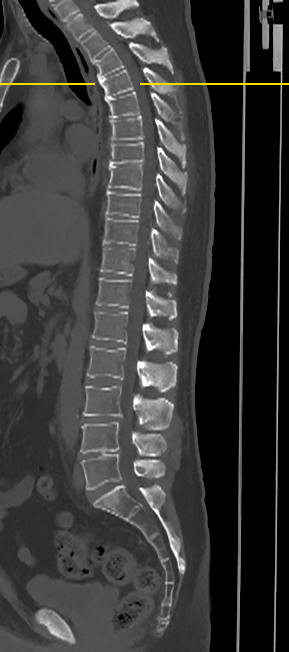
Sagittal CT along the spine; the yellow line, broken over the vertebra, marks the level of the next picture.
The line crosses the T4 vertebral body.
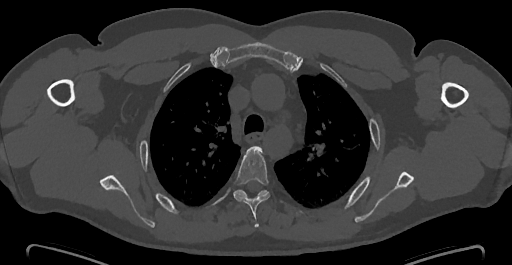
Axial CT, bone window.
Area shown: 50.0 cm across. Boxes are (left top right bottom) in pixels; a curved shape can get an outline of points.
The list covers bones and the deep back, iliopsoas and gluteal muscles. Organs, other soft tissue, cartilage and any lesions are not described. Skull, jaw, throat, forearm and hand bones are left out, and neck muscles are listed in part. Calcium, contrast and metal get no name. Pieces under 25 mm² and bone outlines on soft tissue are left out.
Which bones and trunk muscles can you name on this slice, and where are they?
The T4 vertebra is at (235 148 268 184) and outline 233,194 250,200 264,194 269,195 268,199 262,200 255,209 257,227 255,227 255,218 249,206 236,200. Part of T5 at (235 189 246 196) and (258 191 268 196). The left 1st rib is at (283 52 302 70). Left 2nd rib: (320 63 345 86). Left 3rd rib at (369 118 379 149). Left 4th rib: (345 177 370 208). Left 5th rib: (281 201 308 217). The right 1st rib is at (210 47 228 66). The right 2nd rib is at (164 63 191 91). The right 3rd rib is at (140 140 146 169). Right 4th rib at (155 193 176 212). The right 5th rib is at (206 194 227 211). Sternum at (228 42 285 64). Left humerus: (441 82 469 107). Right humerus: (46 79 76 107). Left scapula at outline 402,172 412,175 412,182 406,188 398,188 388,194 366,219 356,220 375,207 376,203 396,185. Right scapula: outline 107,175 114,175 117,178 131,198 137,213 146,220 152,221 154,223 152,227 135,213 129,198 122,191 109,191 103,188 100,181. Left deep back muscles: (258 203 288 226). Right deep back muscles: (218 203 250 226).